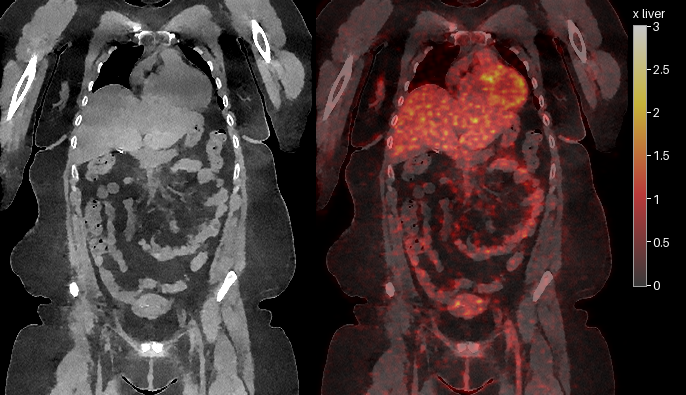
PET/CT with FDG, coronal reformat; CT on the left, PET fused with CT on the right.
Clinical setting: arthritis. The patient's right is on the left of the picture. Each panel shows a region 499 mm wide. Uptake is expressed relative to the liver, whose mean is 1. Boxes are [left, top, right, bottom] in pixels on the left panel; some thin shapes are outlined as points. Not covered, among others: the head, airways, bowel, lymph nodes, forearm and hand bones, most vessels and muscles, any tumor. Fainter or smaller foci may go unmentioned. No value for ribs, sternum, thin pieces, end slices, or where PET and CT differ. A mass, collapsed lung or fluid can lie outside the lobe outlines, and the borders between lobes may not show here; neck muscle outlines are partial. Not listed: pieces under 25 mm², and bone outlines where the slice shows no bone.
The plane lies in the front part of the trunk.
[{"structure": "liver", "location": "[76, 84, 202, 163]", "uptake": "mean uptake on this slice 1.0 times the whole liver's mean"}, {"structure": "right middle lobe", "location": "[91, 62, 132, 89]", "uptake": "mean uptake 0.2 times the liver's"}, {"structure": "left upper lobe", "location": "outline 182,44 193,47 194,50 198,51 209,64 210,74 214,80 199,65 188,58 180,46 and [218, 95, 223, 106]"}, {"structure": "right upper lobe", "location": "[105, 44, 142, 61]", "uptake": "mean uptake 0.2 times the liver's"}, {"structure": "pancreas", "location": "[136, 147, 176, 170]", "uptake": "mean uptake 0.6 times the liver's"}, {"structure": "stomach", "location": "[185, 119, 203, 145]", "uptake": "mean uptake 0.5 times the liver's"}, {"structure": "myocardium", "location": "outline 186,67 198,70 209,81 211,87 210,98 203,105 191,104 189,101 179,98 172,90 171,84 174,76", "uptake": "mean uptake 1.4 times the liver's"}, {"structure": "right atrium", "location": "[131, 61, 145, 83]", "uptake": "mean uptake 0.6 times the liver's"}, {"structure": "left ventricle", "location": "[180, 72, 206, 103]", "uptake": "mean uptake 1.1 times the liver's"}, {"structure": "right ventricle", "location": "[143, 54, 187, 105]", "uptake": "mean uptake 0.9 times the liver's"}, {"structure": "left external iliac or femoral artery", "location": "[190, 317, 201, 344]"}, {"structure": "left femoral vein", "location": "[188, 329, 195, 343]"}, {"structure": "portal and splenic vein", "location": "[147, 130, 156, 135]"}, {"structure": "pulmonary artery", "location": "[163, 50, 173, 54]"}, {"structure": "left gluteus minimus", "location": "[225, 290, 231, 296]"}, {"structure": "left iliopsoas", "location": "[200, 282, 218, 341]", "uptake": "mean uptake 0.2 times the liver's"}, {"structure": "right iliopsoas", "location": "[83, 301, 95, 326]"}, {"structure": "left ilium", "location": "outline 232,269 235,272 235,279 228,286 223,296 217,300 217,295 224,283 225,276 227,272", "uptake": "mean uptake 0.4 times the liver's"}, {"structure": "left pubic bone near the pubic tubercle", "location": "[152, 341, 163, 351]"}, {"structure": "right ilium", "location": "[69, 280, 78, 295]"}, {"structure": "right pubic bone near the pubic tubercle", "location": "[140, 342, 148, 350]"}, {"structure": "right clavicle", "location": "[132, 22, 140, 30]"}, {"structure": "left humerus", "location": "[250, 14, 268, 60]", "uptake": "mean uptake 0.3 times the liver's"}, {"structure": "right humerus", "location": "outline 34,51 37,52 34,75 31,77 22,99 9,116 9,106 16,84", "uptake": "mean uptake 0.3 times the liver's"}, {"structure": "sternum", "location": "[138, 31, 171, 45]"}, {"structure": "right ribs", "location": "[108, 50, 111, 53] and [97, 62, 101, 71] and [88, 81, 93, 90] and [82, 96, 86, 105] and [75, 116, 81, 124] and [71, 136, 75, 146] and [72, 165, 76, 176]"}, {"structure": "left ribs", "location": "[193, 47, 201, 53] and [207, 61, 212, 70] and [216, 77, 220, 88] and [222, 95, 227, 105] and [227, 114, 232, 124] and [232, 136, 237, 146] and [233, 164, 238, 179]"}]